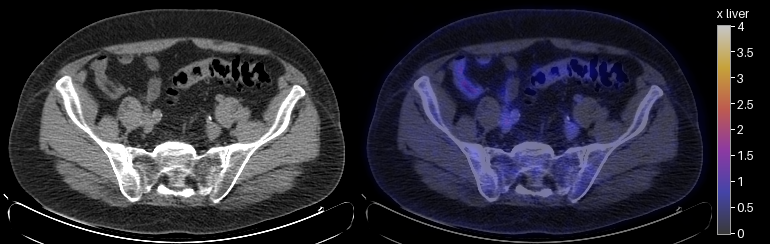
[18F]FDG PET/CT, axial slice; left: CT; right: fused PET/CT.
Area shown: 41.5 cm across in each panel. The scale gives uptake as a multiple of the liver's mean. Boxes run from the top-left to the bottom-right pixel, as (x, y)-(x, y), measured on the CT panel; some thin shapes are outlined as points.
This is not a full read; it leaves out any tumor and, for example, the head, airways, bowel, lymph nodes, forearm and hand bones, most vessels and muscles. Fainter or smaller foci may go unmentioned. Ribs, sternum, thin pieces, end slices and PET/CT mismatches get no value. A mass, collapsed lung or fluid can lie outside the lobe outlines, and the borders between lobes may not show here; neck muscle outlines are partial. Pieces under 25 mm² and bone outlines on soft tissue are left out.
The slice passes through the pelvis.
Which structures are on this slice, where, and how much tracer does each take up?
The left iliac artery is at (216, 95)-(222, 100). The right iliac artery is at (141, 110)-(148, 124). Left iliac vein at (206, 124)-(220, 137). The right iliac vein is at (143, 116)-(153, 132). Left deep back muscles at (188, 198)-(201, 204). The right deep back muscles are at (146, 192)-(171, 205), mean uptake 0.3 times the liver's. The left gluteus maximus is at (224, 169)-(297, 208), mean uptake 0.2 times the liver's. Right gluteus maximus outline (58, 162) (66, 163) (103, 182) (119, 196) (120, 203) (114, 205) (77, 189) (58, 173) (55, 167): mean uptake 0.2 times the liver's. Left gluteus medius, (242, 106)-(317, 178), mean uptake 0.2 times the liver's. Right gluteus medius, (40, 104)-(113, 178), mean uptake 0.3 times the liver's. The right gluteus minimus is at outline (57, 96) (64, 110) (81, 130) (82, 134) (73, 130) (65, 121) (56, 100). Left iliopsoas (214, 88)-(289, 142): mean uptake 0.2 times the liver's. The right iliopsoas is at (79, 93)-(142, 141), mean uptake 0.3 times the liver's. Left ilium outline (295, 85) (304, 94) (294, 103) (285, 128) (249, 156) (228, 192) (214, 202) (211, 196) (225, 165) (227, 147) (251, 143) (263, 136) (275, 124): mean uptake 0.5 times the liver's. The right ilium is at outline (67, 76) (87, 125) (105, 141) (123, 146) (126, 161) (138, 181) (137, 200) (131, 201) (122, 193) (107, 154) (72, 120) (66, 110) (56, 83), mean uptake 0.6 times the liver's. Sacrum (125, 142)-(226, 194) and (158, 182)-(194, 196): mean uptake 0.5 times the liver's.